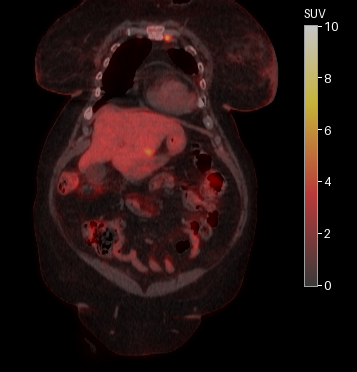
18F-FDG PET/CT, coronal view; fused image.
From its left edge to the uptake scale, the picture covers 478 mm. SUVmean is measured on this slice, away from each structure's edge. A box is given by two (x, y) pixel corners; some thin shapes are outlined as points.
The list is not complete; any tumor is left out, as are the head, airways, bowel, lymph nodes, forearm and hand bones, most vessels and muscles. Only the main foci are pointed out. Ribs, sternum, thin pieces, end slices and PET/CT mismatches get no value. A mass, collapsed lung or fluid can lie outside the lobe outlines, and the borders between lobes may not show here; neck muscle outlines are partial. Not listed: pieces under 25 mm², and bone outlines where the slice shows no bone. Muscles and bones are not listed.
The plane lies in the front part of the trunk.
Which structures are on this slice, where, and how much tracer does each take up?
[{"structure": "gallbladder", "location": "(85, 163)-(106, 183)", "uptake": "SUVmean about 1.2"}, {"structure": "liver", "location": "(79, 107)-(183, 171)", "uptake": "SUVmean about 2.9 outside the focus"}, {"structure": "right middle lobe", "location": "(102, 70)-(134, 99) and (93, 100)-(100, 110)", "uptake": "SUVmean about 0.3"}, {"structure": "left upper lobe", "location": "(168, 51)-(197, 73)"}, {"structure": "right upper lobe", "location": "(104, 40)-(150, 74)", "uptake": "SUVmean about 0.4"}, {"structure": "stomach", "location": "outline (173, 132) (183, 132) (185, 146) (181, 152) (170, 155) (163, 166) (157, 167) (144, 178) (128, 180) (124, 176) (124, 168) (133, 165) (135, 161) (145, 160) (156, 154) (167, 154) (167, 135)", "uptake": "SUVmean about 2.2; within 1 cm of its outline or inside it: peak SUV 5.3 in this picture"}, {"structure": "right ventricle", "location": "(147, 77)-(190, 115)", "uptake": "SUVmean about 1.2"}]
There is a focus of increased uptake in the chest, left of the midline, next to the sternum (peak SUV 5.8 in this picture), at (164, 35)-(169, 39). A focus of increased uptake lies in the liver, at (145, 149)-(148, 152); peak SUV 5.0 in this picture.